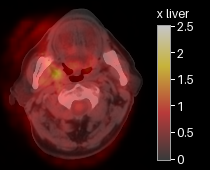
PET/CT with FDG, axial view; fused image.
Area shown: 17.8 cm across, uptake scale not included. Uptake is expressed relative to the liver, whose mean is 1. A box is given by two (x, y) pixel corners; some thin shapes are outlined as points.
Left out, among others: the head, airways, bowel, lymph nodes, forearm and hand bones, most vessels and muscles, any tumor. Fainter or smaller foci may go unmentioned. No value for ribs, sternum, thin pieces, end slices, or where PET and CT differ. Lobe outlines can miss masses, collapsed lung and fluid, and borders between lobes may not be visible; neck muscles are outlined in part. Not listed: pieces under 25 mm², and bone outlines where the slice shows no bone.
Level of the upper cervical spine.
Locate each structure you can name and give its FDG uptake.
Cervical vertebra: (59, 85)-(98, 107); about 0.7 x liver
Focal uptake at the level of the upper neck, right of the midline, in front of the spine, at (52, 70)-(60, 77): up to 1.7 x liver.